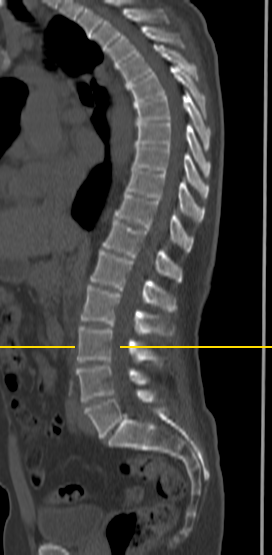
The yellow line on this side view shows where the following axial slice lies.
Level: L3.
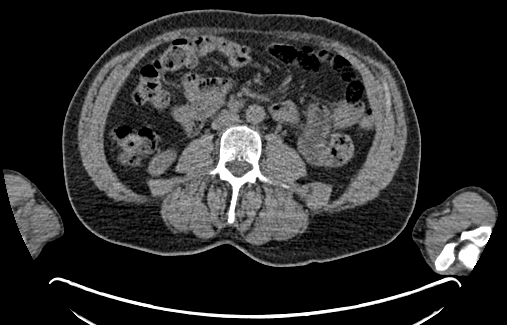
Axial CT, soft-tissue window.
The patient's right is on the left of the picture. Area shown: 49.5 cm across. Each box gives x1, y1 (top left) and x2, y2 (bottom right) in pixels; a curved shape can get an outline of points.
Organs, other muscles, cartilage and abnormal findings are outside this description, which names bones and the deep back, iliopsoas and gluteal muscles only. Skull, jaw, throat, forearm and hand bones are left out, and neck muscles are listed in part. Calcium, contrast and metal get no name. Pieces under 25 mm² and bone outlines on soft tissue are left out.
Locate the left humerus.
Outline 479,226 490,229 486,242 481,246 466,241 459,243 452,262 446,268 438,269 436,260 444,247 457,241 464,231.
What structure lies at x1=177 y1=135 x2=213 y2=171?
Right psoas.
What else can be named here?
Left deep back muscles: x1=240 y1=189 x2=303 y2=242
L3 vertebra: outline 232,127 247,127 259,135 257,171 265,180 257,175 253,181 243,182 237,190 233,222 229,222 232,184 221,178 219,172 212,172 220,163 221,136
Right deep back muscles: x1=164 y1=184 x2=228 y2=235
Left psoas: x1=263 y1=135 x2=303 y2=180